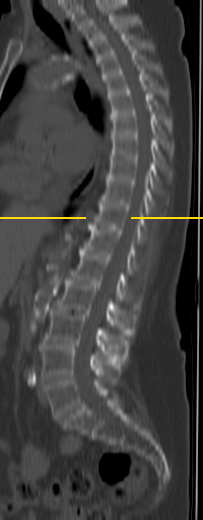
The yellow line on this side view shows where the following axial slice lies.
The line crosses the T11 vertebral body.
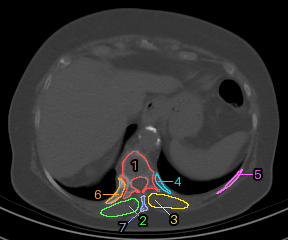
Transverse CT slice, bone window.
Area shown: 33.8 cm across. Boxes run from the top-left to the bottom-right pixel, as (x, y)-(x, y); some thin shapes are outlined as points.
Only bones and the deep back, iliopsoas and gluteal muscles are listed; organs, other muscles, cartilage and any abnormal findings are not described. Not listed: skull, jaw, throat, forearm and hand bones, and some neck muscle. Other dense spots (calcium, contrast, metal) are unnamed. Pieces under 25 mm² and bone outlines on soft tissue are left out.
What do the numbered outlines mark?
1: T11 vertebra
2: right deep back muscles
3: left deep back muscles
4: left 11th rib
5: left 10th rib
6: right 11th rib
7: T10 vertebra
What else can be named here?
Left 7th rib: (229, 68)-(233, 73)
Left 8th rib: (244, 84)-(250, 96)
Left 9th rib: (253, 115)-(256, 129)
Right 7th rib: (58, 60)-(68, 67)
Right 8th rib: (44, 76)-(50, 89)
Right 9th rib: (35, 110)-(39, 127)
Right 10th rib: (44, 169)-(67, 196)